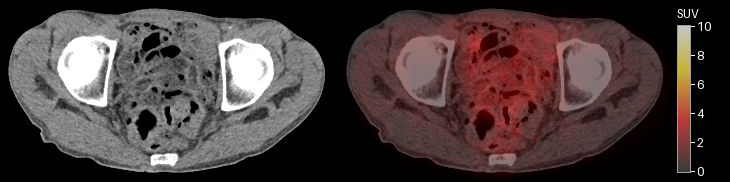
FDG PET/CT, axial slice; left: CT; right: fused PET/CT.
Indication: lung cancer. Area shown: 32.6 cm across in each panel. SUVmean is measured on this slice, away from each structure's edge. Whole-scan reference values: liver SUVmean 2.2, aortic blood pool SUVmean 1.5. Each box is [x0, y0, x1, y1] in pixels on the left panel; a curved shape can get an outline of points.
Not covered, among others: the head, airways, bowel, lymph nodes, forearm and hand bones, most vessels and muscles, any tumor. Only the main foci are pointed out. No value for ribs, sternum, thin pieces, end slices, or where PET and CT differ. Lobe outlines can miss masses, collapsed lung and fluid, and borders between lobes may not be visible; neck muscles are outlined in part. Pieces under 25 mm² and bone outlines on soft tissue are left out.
Pelvis.
| Structure | Location | Uptake |
|---|---|---|
| left external iliac or femoral artery | [229, 25, 239, 32] | - |
| right external iliac or femoral artery | [105, 22, 111, 29] | - |
| left external iliac or femoral vein | [223, 28, 233, 38] | - |
| right external iliac or femoral vein | [109, 27, 119, 38] | - |
| left gluteus maximus | [191, 114, 294, 161] | SUVmean 0.7 |
| right gluteus maximus | [34, 107, 139, 164] | SUVmean 0.7 |
| left gluteus medius | [269, 61, 318, 115] | SUVmean 0.6 |
| right gluteus medius | [11, 45, 48, 106] | SUVmean 0.8 |
| left gluteus minimus | outline 291,47 296,48 299,54 296,80 263,103 263,94 285,69 | SUVmean 0.8 |
| right gluteus minimus | outline 41,42 45,45 45,60 67,88 68,95 52,89 38,73 37,51 | SUVmean 0.9 |
| left iliopsoas | [238, 24, 279, 41] | SUVmean 0.8 |
| right iliopsoas | [55, 13, 105, 35] | SUVmean 0.7 |
| left ilium and acetabulum | [218, 39, 271, 110] | SUVmean 0.7 |
| right ilium and acetabulum | [60, 36, 116, 106] | SUVmean 0.8 |
| coccyx or lowest sacrum | [151, 154, 176, 164] | - |
| left femur | [239, 58, 262, 84] | SUVmean 0.6 |
| right femur | [68, 53, 89, 76] | - |